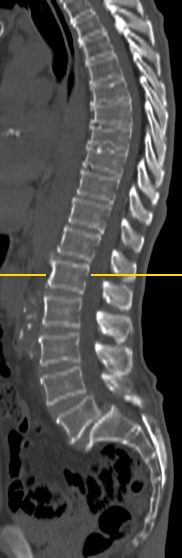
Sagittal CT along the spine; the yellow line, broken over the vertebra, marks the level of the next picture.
The line crosses the L1 vertebral body.
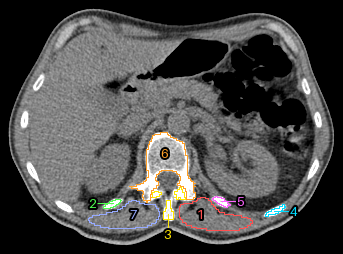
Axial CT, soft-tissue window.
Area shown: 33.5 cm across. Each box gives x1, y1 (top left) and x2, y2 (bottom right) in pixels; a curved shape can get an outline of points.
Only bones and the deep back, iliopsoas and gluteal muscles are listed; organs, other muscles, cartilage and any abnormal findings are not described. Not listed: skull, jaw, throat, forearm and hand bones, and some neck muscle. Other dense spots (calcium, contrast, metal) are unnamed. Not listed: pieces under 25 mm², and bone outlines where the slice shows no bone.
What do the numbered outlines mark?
1: left paraspinal muscles
2: right rib
3: T12
4: left rib
5: left rib
6: L1
7: right paraspinal muscles
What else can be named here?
Right psoas muscle: x1=136 y1=163 x2=142 y2=177
Right ribs: x1=34 y1=74 x2=44 y2=90 and x1=22 y1=111 x2=27 y2=126 and x1=26 y1=161 x2=38 y2=180 and x1=55 y1=201 x2=71 y2=211
Left ribs: x1=302 y1=78 x2=308 y2=93 and x1=314 y1=112 x2=321 y2=125 and x1=308 y1=160 x2=318 y2=179